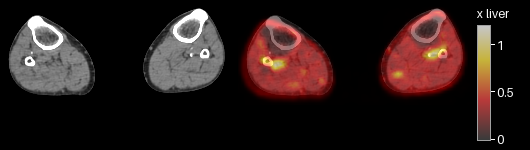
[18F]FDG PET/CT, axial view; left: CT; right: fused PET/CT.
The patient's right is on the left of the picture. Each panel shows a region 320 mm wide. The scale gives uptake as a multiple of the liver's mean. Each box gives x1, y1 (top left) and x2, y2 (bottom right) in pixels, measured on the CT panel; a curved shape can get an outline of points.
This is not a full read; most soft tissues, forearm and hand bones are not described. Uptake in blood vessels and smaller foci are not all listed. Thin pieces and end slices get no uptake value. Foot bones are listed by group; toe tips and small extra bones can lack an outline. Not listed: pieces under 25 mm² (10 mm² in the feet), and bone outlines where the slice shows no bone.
Lower legs.
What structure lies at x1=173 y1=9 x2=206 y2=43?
Left tibia, mean uptake 0.1 times the liver's.
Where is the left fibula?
At x1=200 y1=49 x2=208 y2=58.
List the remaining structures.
Right tibia: x1=28 y1=16 x2=62 y2=50; mean uptake 0.2 times the liver's
Right fibula: x1=25 y1=56 x2=34 y2=66